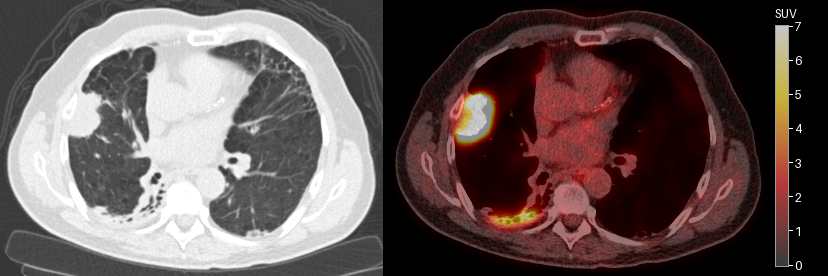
[18F]FDG PET/CT, axial slice (lung window); CT on the left, PET fused with CT on the right.
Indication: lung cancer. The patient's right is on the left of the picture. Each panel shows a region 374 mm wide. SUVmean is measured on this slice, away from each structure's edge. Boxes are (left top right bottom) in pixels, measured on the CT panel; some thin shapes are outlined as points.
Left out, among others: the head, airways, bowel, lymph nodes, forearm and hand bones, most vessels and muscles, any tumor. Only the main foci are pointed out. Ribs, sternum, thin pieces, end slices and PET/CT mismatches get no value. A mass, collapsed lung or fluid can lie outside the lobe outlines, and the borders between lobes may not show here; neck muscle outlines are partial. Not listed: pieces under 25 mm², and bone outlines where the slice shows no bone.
The slice passes through the chest.
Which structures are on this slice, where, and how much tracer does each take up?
| Structure | Location | Uptake |
|---|---|---|
| left lower lobe | (210 143 320 236) | SUVmean about 0.5 |
| right lower lobe | (76 163 163 211) | SUVmean about 0.7 |
| right middle lobe | (68 46 155 185) | SUVmean about 0.6 |
| left upper lobe | (208 40 321 153) | SUVmean about 0.4 |
| left atrium | (164 124 215 160) | SUVmean about 1.7 |
| right atrium | (150 77 156 90) | - |
| aorta | (150 84 190 120) and (196 167 224 197) | SUVmean about 1.7 |
| junction of the right ventricular outflow tract and the main pulmonary artery | (179 55 226 105) | SUVmean about 1.5 |
| pulmonary artery | (242 158 247 166) | - |
| left deep back muscles | (188 237 230 256) | SUVmean about 1.0 |
| right deep back muscles | (137 234 178 254) | SUVmean about 0.9 |
| left scapula | outline 342,179 345,184 340,194 331,199 314,218 303,221 305,217 312,215 325,204 332,188 | - |
| right scapula | outline 37,153 44,158 45,173 50,186 61,195 69,198 72,204 62,201 48,187 45,178 35,166 35,155 | - |
| sternum | (188 30 220 44) | - |
| vertebrae (parts of two levels) | (167 186 203 214) and (191 221 201 230) and (168 223 176 228) and (165 228 203 247) | - |
| right ribs | (88 49 118 68) and (64 95 76 119) and (60 137 67 163) and (70 183 87 219) and (134 210 167 234) | - |
| left ribs | (269 38 306 68) and (322 117 327 145) and (310 172 321 197) and (279 209 303 237) and outline 204,209 208,212 208,222 214,228 233,237 257,244 238,244 218,238 202,222 | - |
There is a focus of increased uptake in the right lung field, in or next to the right middle lobe (peak over SUV 7, where the scale ends), at (67 91 108 144). There is a focus of increased uptake in the chest, right of the midline, next to the right lower lobe (peak SUV 6.2 in this picture), at (104 208 151 226).